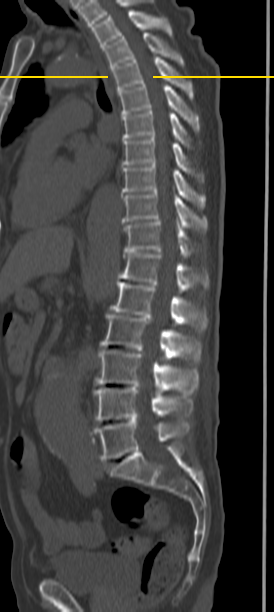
The yellow line on this side view shows where the following axial slice lies.
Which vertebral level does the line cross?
The slice is at T5.
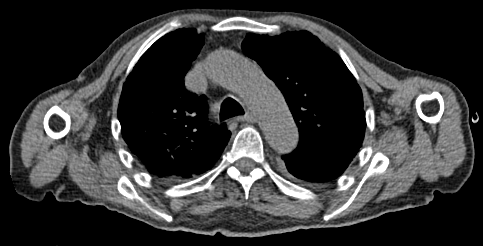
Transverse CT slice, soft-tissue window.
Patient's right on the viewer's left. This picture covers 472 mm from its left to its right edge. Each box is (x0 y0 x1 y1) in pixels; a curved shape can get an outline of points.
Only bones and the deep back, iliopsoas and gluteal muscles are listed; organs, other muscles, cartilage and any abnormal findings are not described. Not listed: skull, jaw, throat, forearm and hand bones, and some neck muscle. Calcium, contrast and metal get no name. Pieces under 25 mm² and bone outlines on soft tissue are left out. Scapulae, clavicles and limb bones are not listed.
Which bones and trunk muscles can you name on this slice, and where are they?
T5 vertebra: (229 128 263 161) and outline 227,171 237,173 242,177 251,177 252,174 259,171 263,171 265,175 251,183 248,196 246,196 242,183 232,178. Part of T6 at (229 166 238 173) and (252 168 260 173). Left 2nd rib at (341 51 357 78). Left 3rd rib: (366 110 372 130). Left 4th rib: (359 148 371 165). Left 5th rib: (338 176 352 190). Left 6th rib: outline 264,163 276,175 309,191 313,197 303,198 283,191 266,172. Right 2nd rib: (127 28 166 73). Right 3rd rib: (112 120 120 139). The right 4th rib is at (119 151 132 167). Right 5th rib at (135 174 151 186). Right 6th rib: outline 225,156 228,157 227,166 206,188 181,195 170,195 167,192 207,174. Sternum: (213 17 274 31). Left deep back muscles at (252 182 283 206). Right deep back muscles at (207 180 241 202).